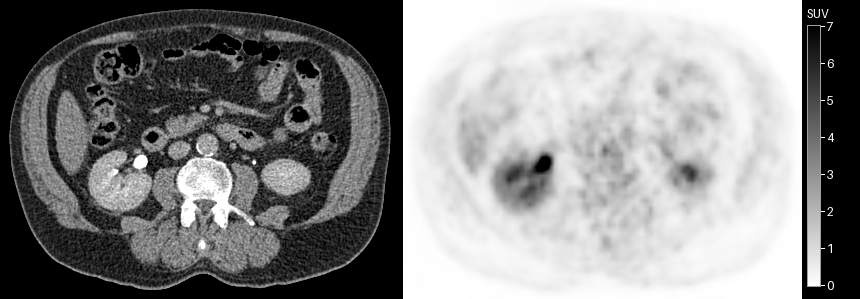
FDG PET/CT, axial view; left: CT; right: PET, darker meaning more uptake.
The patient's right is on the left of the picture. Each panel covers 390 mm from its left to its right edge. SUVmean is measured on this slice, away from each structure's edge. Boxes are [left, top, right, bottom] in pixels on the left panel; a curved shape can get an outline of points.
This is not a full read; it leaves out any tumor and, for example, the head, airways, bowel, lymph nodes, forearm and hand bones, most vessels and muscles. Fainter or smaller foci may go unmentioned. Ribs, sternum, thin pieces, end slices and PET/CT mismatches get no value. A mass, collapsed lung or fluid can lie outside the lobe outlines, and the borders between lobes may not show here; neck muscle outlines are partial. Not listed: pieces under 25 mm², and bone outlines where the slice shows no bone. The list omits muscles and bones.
The slice passes through the abdomen.
Outlined structures:
- Left kidney: [261, 159, 310, 195]; mean SUV 3.3
- Right kidney: [88, 150, 150, 210]; mean SUV 3.7
- Liver: [56, 91, 87, 173]; mean SUV 1.9
- Pancreas: [165, 113, 206, 136]; mean SUV 1.6
- Aorta: [196, 133, 218, 155]; mean SUV 2.4
- IVC: [168, 140, 190, 158]; mean SUV 1.8
Increased uptake in or close to the left kidney lies at [278, 165, 294, 181]; SUV up to 5.7 here. Increased uptake in or close to the right kidney lies at [101, 153, 149, 199]; peak above the display maximum of SUV 7.